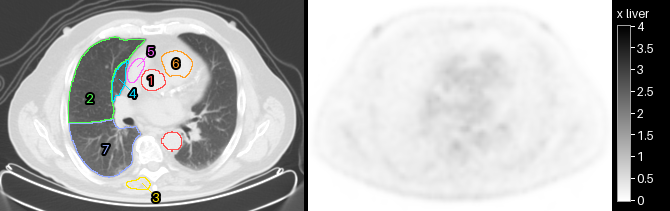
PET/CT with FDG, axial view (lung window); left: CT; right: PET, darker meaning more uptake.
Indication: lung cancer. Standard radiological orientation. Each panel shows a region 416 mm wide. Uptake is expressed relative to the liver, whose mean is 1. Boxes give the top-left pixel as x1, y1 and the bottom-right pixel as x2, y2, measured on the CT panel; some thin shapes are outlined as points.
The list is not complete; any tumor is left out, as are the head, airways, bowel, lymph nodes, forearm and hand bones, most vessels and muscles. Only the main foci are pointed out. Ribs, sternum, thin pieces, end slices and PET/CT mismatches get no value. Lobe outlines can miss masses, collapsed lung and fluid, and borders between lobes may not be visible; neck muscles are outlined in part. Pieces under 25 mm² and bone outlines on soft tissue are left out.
The slice passes through the chest.
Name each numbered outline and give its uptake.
1: aorta, about 0.7 x liver
2: upper lobe of the right lung, about 0.2 x liver
3: right paraspinal muscles, about 0.3 x liver
4: middle lobe of the right lung
5: right atrium, about 0.6 x liver
6: top of the right ventricular outflow tract or start of the pulmonary artery, about 0.6 x liver
7: lower lobe of the right lung, about 0.3 x liver
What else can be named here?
Lower lobe of the left lung: x1=175 y1=132 x2=226 y2=170; about 0.3 x liver
Upper lobe of the left lung: x1=178 y1=32 x2=236 y2=143; about 0.2 x liver
Left atrium: x1=142 y1=100 x2=174 y2=120
Pulmonary artery: x1=116 y1=106 x2=132 y2=118 and x1=170 y1=76 x2=183 y2=83
Left paraspinal muscles: x1=158 y1=176 x2=183 y2=188; about 0.2 x liver
Left scapula: outline 267,121 268,125 263,133 255,138 246,152 238,156 238,154 245,150 249,142 255,137 258,127
Right scapula: outline 35,121 44,127 48,140 62,155 57,153 48,141 38,132 34,123
Sternum: x1=141 y1=24 x2=163 y2=34
Vertebra: x1=136 y1=136 x2=162 y2=163 and x1=140 y1=168 x2=167 y2=180; about 0.7 x liver
Right ribs: x1=65 y1=62 x2=75 y2=85 and x1=61 y1=104 x2=67 y2=129 and outline 68,148 74,152 90,172 91,176 101,183 90,180 81,172 70,156
Left ribs: x1=229 y1=53 x2=239 y2=75 and x1=238 y1=92 x2=244 y2=115 and outline 239,131 238,139 232,151 224,162 216,168 221,163 222,154 234,134